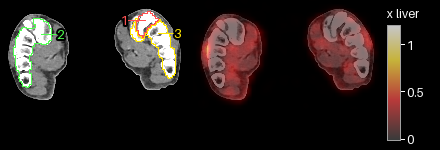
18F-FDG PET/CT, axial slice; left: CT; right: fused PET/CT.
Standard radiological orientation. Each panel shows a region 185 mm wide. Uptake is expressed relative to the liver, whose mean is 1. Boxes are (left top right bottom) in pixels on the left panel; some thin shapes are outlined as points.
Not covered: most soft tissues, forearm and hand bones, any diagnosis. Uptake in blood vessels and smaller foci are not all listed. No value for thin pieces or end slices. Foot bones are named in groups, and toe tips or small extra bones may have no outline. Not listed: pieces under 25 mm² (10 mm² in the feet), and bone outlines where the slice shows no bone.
The slice passes through the ankles or feet.
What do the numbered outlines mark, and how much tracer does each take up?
1: left tarsal bones
2: right metatarsal bones, mean uptake 0.1 times the liver's
3: left metatarsal bones, mean uptake 0.1 times the liver's
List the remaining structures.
Right tarsal bones: (24 19 32 27)